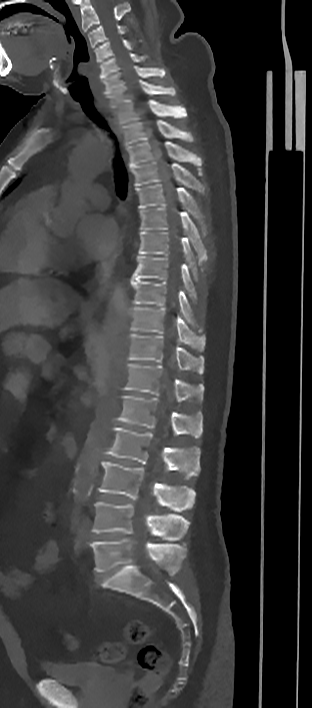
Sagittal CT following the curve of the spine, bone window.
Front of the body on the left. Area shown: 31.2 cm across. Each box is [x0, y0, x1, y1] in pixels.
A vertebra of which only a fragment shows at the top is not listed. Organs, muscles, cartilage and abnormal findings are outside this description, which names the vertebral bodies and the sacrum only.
Vertebral bodies, top to bottom:
C2: [81, 0, 100, 29] (only partly shown)
C3: [89, 26, 105, 41]
C4: [96, 43, 111, 57]
C5: [101, 58, 117, 73]
C6: [105, 73, 122, 85]
C7: [110, 86, 130, 103]
T1: [117, 102, 136, 120]
T2: [123, 122, 145, 140]
T3: [130, 141, 151, 162]
T4: [133, 162, 158, 181]
T5: [138, 184, 163, 205]
T6: [141, 206, 166, 228]
T7: [141, 230, 167, 251]
T8: [138, 254, 167, 277]
T9: [137, 280, 166, 303]
T10: [132, 307, 163, 331]
T11: [131, 334, 163, 359]
T12: [128, 364, 161, 391]
L1: [122, 394, 155, 425]
L2: [110, 428, 150, 460]
L3: [101, 462, 144, 496]
L4: [94, 502, 133, 531]
L5: [95, 538, 131, 571]
Sacrum and coccyx: [103, 562, 198, 697]